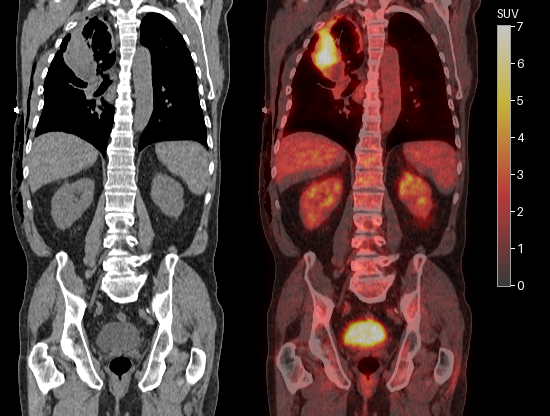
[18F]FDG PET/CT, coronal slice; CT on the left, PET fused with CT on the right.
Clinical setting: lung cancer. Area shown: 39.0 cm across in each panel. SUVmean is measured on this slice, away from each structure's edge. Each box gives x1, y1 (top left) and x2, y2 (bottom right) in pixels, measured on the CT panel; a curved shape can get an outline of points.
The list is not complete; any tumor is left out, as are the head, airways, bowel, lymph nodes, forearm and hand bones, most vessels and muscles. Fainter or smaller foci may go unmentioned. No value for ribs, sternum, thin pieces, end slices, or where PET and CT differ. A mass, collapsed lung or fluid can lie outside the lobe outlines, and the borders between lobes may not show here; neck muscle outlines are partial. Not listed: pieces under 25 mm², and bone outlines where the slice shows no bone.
The plane lies in the back part of the trunk.
The urinary bladder is at x1=114 y1=334 x2=124 y2=340 and x1=116 y1=326 x2=121 y2=329. Left kidney, x1=150 y1=172 x2=184 y2=218, SUVmean 3.0, above the liver. The right kidney is at x1=50 y1=178 x2=94 y2=229, SUVmean 2.7, above the liver. The liver is at x1=29 y1=133 x2=96 y2=192, SUVmean 2.2. Left lower lobe, x1=139 y1=60 x2=206 y2=149, SUVmean 0.6, well below the liver. Right lower lobe x1=35 y1=96 x2=113 y2=155: SUVmean 0.5, well below the liver. Right middle lobe x1=43 y1=81 x2=85 y2=104: SUVmean 0.6, well below the liver. The left upper lobe is at x1=139 y1=13 x2=194 y2=76, SUVmean 0.5, well below the liver. The right upper lobe is at x1=84 y1=21 x2=113 y2=68 and outline 58,51 57,53 65,68 75,79 85,83 68,80 43,85 48,67 and x1=61 y1=36 x2=67 y2=48, SUVmean 0.6, well below the liver. The spleen is at x1=155 y1=141 x2=208 y2=194, SUVmean 1.9, similar to the liver. The aorta is at x1=132 y1=47 x2=152 y2=132, SUVmean 1.9, similar to the liver. The left gluteus maximus is at x1=188 y1=405 x2=192 y2=411. Left gluteus medius x1=174 y1=262 x2=212 y2=346: SUVmean 0.8. Right gluteus medius, x1=28 y1=260 x2=55 y2=346, SUVmean 0.8. Left gluteus minimus: x1=174 y1=313 x2=182 y2=336. Right gluteus minimus x1=43 y1=298 x2=63 y2=342: SUVmean 0.9. Left psoas x1=137 y1=195 x2=152 y2=248: SUVmean 0.8. The left iliopsoas is at x1=156 y1=270 x2=164 y2=288. Right psoas, x1=85 y1=193 x2=102 y2=265, SUVmean 0.7. Right iliacus x1=62 y1=264 x2=82 y2=293: SUVmean 0.6. The left hip bone is at outline 169,253 178,255 176,273 171,277 171,349 164,358 164,372 160,377 159,383 152,389 141,391 138,382 146,372 150,354 158,334 158,326 160,325 153,307 156,296 164,292 169,286 170,272 166,263 166,257, SUVmean 1.5. Right ilium, acetabulum and ischium, outline 59,251 63,251 65,255 63,269 61,270 61,280 66,289 82,300 83,310 82,318 80,319 80,331 82,332 82,338 94,372 102,382 100,389 91,387 85,379 79,376 74,360 65,355 61,346 65,305 62,290 56,280 57,260 55,255, SUVmean 1.4. Sacrum x1=102 y1=272 x2=148 y2=303: SUVmean 1.9. Left femur, x1=186 y1=347 x2=204 y2=383, SUVmean 0.5. Right femur, x1=28 y1=343 x2=63 y2=393, SUVmean 0.7. The left scapula is at outline 177,0 202,0 199,6 200,27 212,86 212,98 209,98 210,84 207,78 201,32 196,21 188,12 187,7, SUVmean 1.0. The right scapula is at x1=54 y1=0 x2=58 y2=1. Vertebrae (parts of 17 levels), x1=109 y1=0 x2=118 y2=5 and x1=131 y1=0 x2=145 y2=5 and x1=116 y1=4 x2=137 y2=23 and x1=119 y1=24 x2=136 y2=36 and x1=120 y1=37 x2=135 y2=50 and x1=120 y1=51 x2=133 y2=63 and x1=120 y1=64 x2=130 y2=76 and x1=118 y1=75 x2=129 y2=89 and x1=116 y1=90 x2=130 y2=104 and x1=114 y1=105 x2=130 y2=119 and x1=111 y1=118 x2=131 y2=134 and x1=107 y1=135 x2=133 y2=151 and x1=107 y1=150 x2=134 y2=168 and x1=105 y1=171 x2=135 y2=188 and x1=105 y1=191 x2=134 y2=211 and x1=105 y1=214 x2=133 y2=231 and x1=103 y1=234 x2=136 y2=254 and x1=103 y1=255 x2=149 y2=274, SUVmean 2.4. Right ribs: x1=88 y1=0 x2=103 y2=8 and x1=111 y1=9 x2=115 y2=16 and x1=65 y1=22 x2=75 y2=31 and x1=55 y1=39 x2=61 y2=48 and x1=48 y1=54 x2=53 y2=63 and x1=42 y1=69 x2=47 y2=78 and x1=37 y1=86 x2=42 y2=95 and x1=38 y1=101 x2=42 y2=110 and x1=32 y1=116 x2=37 y2=128 and x1=26 y1=141 x2=30 y2=153 and x1=23 y1=165 x2=27 y2=177 and x1=27 y1=201 x2=30 y2=207. The left ribs are at outline 142,6 153,6 157,7 160,11 167,11 175,19 175,21 170,20 164,14 155,12 154,10 144,10 143,12 138,12 139,7 and x1=136 y1=21 x2=139 y2=25 and x1=183 y1=36 x2=188 y2=44 and x1=191 y1=52 x2=196 y2=63 and x1=195 y1=67 x2=200 y2=78 and x1=199 y1=86 x2=202 y2=95 and x1=200 y1=99 x2=204 y2=110 and x1=205 y1=116 x2=209 y2=128 and x1=207 y1=137 x2=211 y2=147 and x1=209 y1=161 x2=212 y2=173 and x1=205 y1=193 x2=209 y2=203.
On PET there is increased uptake at x1=95 y1=320 x2=136 y2=346, in or next to the urinary bladder (peak above SUV 7, the top of the scale). On PET there is increased uptake at x1=153 y1=174 x2=163 y2=192, in or next to the left kidney (peak SUV 4.7 in this picture). On PET there is increased uptake at x1=78 y1=197 x2=82 y2=203 and x1=88 y1=186 x2=90 y2=188, in or next to the right kidney (brightest of these: peak SUV 4.5 in this picture).
Increased uptake in the chest, right of the midline, next to the right upper lobe covers x1=64 y1=17 x2=92 y2=76 (peak above SUV 7, the top of the scale).